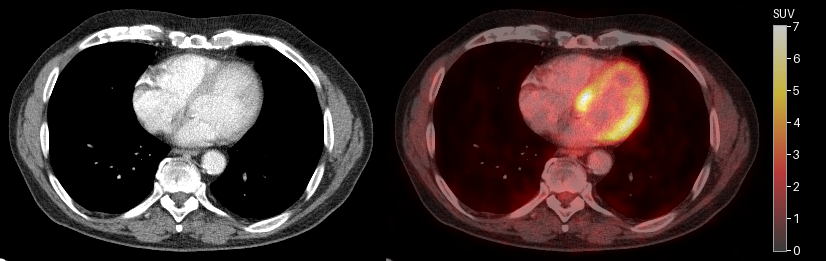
FDG PET/CT, axial slice; left: CT; right: fused PET/CT.
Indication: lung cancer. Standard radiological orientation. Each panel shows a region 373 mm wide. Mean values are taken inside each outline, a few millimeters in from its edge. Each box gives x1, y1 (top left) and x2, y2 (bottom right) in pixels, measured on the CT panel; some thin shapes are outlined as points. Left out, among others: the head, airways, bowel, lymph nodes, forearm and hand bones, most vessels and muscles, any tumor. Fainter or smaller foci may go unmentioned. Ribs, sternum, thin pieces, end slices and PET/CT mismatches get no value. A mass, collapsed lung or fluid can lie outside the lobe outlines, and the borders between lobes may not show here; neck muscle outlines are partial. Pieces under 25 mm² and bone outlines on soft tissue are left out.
The slice passes through the chest.
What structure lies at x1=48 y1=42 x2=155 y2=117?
Right middle lobe, SUVmean 0.4.
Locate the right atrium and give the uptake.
At x1=133 y1=71 x2=185 y2=132; SUVmean 1.6.
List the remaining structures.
Right lower lobe: x1=48 y1=105 x2=169 y2=212; SUVmean 0.6
Right ribs: x1=80 y1=28 x2=119 y2=47 and x1=43 y1=68 x2=58 y2=101 and x1=40 y1=124 x2=48 y2=157 and x1=49 y1=176 x2=87 y2=218 and outline 156,184 161,190 160,197 146,210 135,215 125,215 128,211 146,201 153,194
Vertebrae (parts of three levels): x1=160 y1=167 x2=199 y2=192 and x1=162 y1=196 x2=173 y2=203 and x1=185 y1=198 x2=196 y2=204 and x1=162 y1=202 x2=198 y2=221 and x1=176 y1=225 x2=181 y2=230
Left lower lobe: x1=211 y1=114 x2=322 y2=218; SUVmean 0.5
Myocardium: outline 231,61 252,65 262,85 258,115 238,135 226,133 245,117 254,97 253,82 244,70 231,69 213,92 190,103 199,85 216,68; SUVmean 4.0
Aorta: x1=202 y1=150 x2=225 y2=173; SUVmean 1.6
Left deep back muscles: x1=185 y1=213 x2=230 y2=238; SUVmean 1.0
Left ribs: outline 266,39 279,42 306,62 318,79 319,86 295,61 280,52 and x1=325 y1=110 x2=332 y2=150 and x1=307 y1=167 x2=322 y2=200 and x1=197 y1=186 x2=225 y2=215 and x1=245 y1=213 x2=287 y2=230
Right deep back muscles: x1=131 y1=210 x2=173 y2=235; SUVmean 0.9
Sternum: x1=178 y1=35 x2=206 y2=47
Left upper lobe: x1=240 y1=47 x2=321 y2=124; SUVmean 0.3
Right ventricle: x1=162 y1=54 x2=224 y2=98; SUVmean 1.8
Left atrium: x1=171 y1=111 x2=227 y2=144; SUVmean 2.3
Left ventricle: x1=191 y1=70 x2=253 y2=129; SUVmean 2.8